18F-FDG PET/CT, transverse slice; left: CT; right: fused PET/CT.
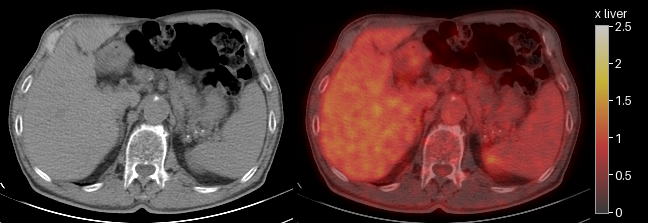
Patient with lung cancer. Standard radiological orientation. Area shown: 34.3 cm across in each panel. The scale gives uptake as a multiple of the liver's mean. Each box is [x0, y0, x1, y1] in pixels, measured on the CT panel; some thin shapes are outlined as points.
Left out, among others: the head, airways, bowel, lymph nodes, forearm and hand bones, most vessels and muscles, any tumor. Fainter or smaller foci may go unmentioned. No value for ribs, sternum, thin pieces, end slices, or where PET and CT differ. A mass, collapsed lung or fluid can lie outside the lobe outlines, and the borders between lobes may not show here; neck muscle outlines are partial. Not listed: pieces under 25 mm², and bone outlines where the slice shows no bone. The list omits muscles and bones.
Abdomen.
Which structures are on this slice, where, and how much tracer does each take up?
Left adrenal gland: [177, 122, 187, 141]. Right adrenal gland: [118, 115, 123, 138]. Liver [23, 25, 140, 179]: mean uptake on this slice 1.0 times the whole liver's mean. The pancreas is at [168, 72, 198, 109] and [133, 68, 153, 81], mean uptake 0.6 times the liver's. Spleen [192, 83, 265, 177]: mean uptake 0.7 times the liver's. Stomach, [97, 41, 132, 69] and [191, 96, 224, 127], mean uptake 0.8 times the liver's. The aorta is at [143, 98, 169, 123], mean uptake 0.8 times the liver's. Inferior vena cava: [117, 105, 126, 114]. Portal and splenic vein at [104, 86, 110, 91].